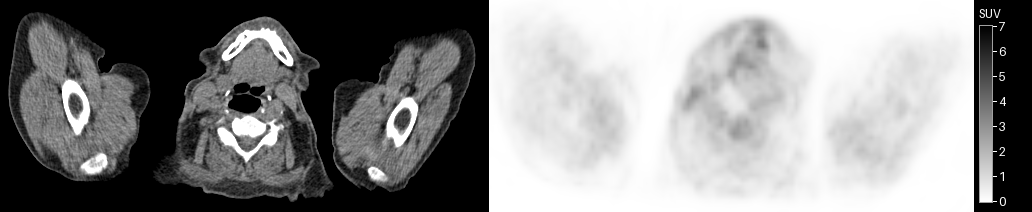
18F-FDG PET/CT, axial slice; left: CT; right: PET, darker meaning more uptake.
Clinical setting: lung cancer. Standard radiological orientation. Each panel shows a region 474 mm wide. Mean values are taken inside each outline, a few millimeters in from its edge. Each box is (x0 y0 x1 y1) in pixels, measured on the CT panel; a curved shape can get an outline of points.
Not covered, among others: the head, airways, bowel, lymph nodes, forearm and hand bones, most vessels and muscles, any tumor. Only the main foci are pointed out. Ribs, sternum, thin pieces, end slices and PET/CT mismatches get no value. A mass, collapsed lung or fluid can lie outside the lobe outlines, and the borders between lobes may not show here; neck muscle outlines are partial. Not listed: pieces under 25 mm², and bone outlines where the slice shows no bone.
Level of the middle cervical spine.
On this slice:
- Left deep back muscles (part): (254 153 278 175); SUVmean 0.9
- Right deep back muscles (part): (208 151 232 172); SUVmean 0.7
- Left humerus: (383 97 417 148); SUVmean 0.9
- Right humerus: (62 79 89 135); SUVmean 0.9
- Left scapula: (369 167 385 180)
- Right scapula: (82 153 107 173)
- Cervical vertebrae (parts of two levels): (234 116 265 135) and (268 119 282 133) and (233 122 242 135) and outline 219,128 224,128 232,134 236,144 246,153 252,151 271,131 276,135 245,160 235,147 223,143 217,130 and (269 136 276 144); SUVmean 2.1
A focus of increased uptake lies at the level of the middle of the neck, over 4 cm in front of the spine, at (268 39 276 47); peak SUV 3.6 in this picture.